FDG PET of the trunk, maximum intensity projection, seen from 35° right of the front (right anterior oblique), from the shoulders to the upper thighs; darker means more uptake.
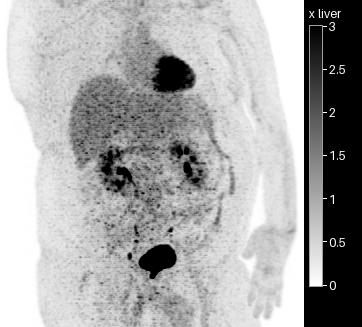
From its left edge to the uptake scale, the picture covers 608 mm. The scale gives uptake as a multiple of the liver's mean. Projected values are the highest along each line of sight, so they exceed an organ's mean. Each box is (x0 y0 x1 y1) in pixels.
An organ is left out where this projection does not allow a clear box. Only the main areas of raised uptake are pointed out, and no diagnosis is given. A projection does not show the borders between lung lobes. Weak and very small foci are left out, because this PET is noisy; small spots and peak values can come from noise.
Visible uptake, head to foot:
- Heart: (119 45 197 98); peak over 3 x liver, where the scale ends
- Liver: (67 70 194 169); projected value about 1.6 x the liver's mean
- Left kidney: (163 128 213 192); peak over 3 x liver, where the scale ends
- Right kidney: (91 138 137 197); peak over 3 x liver, where the scale ends
- Urinary bladder: (133 243 178 279); peak over 3 x liver, where the scale ends